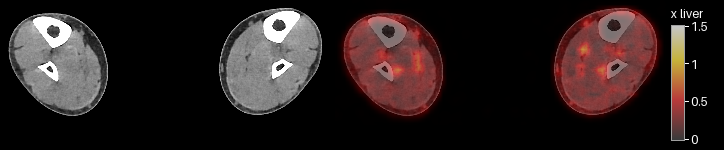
PET/CT with FDG, transverse slice; left: CT; right: fused PET/CT.
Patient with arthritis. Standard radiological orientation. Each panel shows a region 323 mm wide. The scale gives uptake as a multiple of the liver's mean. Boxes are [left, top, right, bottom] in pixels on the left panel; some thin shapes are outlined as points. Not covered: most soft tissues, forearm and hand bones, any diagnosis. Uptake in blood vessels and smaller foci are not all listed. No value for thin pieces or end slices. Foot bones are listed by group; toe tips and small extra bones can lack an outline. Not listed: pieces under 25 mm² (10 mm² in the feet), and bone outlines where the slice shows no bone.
The slice passes through the lower legs.
Structures:
Left fibula: [272, 58, 291, 77]
Right fibula: [39, 61, 58, 80]
Left tibia: [263, 9, 299, 42]; mean uptake 0.1 times the liver's
Right tibia: [34, 15, 70, 47]; mean uptake 0.1 times the liver's